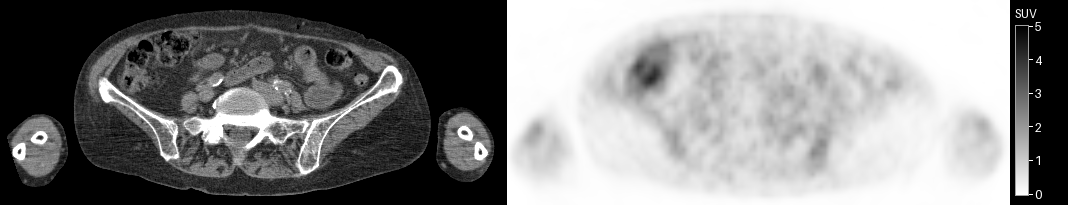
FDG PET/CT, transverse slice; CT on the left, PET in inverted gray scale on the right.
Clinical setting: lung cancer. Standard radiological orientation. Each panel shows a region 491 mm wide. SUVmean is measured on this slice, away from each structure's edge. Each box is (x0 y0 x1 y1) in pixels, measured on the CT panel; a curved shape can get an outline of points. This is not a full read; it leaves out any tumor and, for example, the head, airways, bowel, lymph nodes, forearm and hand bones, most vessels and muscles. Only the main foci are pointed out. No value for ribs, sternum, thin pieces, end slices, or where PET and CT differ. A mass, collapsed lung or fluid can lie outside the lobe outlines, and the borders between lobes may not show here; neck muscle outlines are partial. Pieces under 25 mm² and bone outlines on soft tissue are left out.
Pelvis.
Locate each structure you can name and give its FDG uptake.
On this slice:
Left iliac artery: (272 79 293 94)
Right iliac artery: (206 73 222 86)
Left iliac vein: (254 81 285 106); SUVmean 1.4
Right iliac vein: (198 88 213 101)
Left deep back muscles: (246 150 290 178); SUVmean 0.9
Right deep back muscles: (183 145 233 175); SUVmean 0.8
Left gluteus medius: outline 383,95 393,98 388,107 346,138 337,149 326,154 324,144 338,122; SUVmean 0.7
Right gluteus medius: outline 117,105 128,108 143,119 153,132 153,140 147,137 146,133 130,118 121,114
Left psoas: (289 93 303 106)
Left iliacus: (317 108 340 115)
Right psoas: (181 92 197 109); SUVmean 1.3
Left ilium: outline 388,65 394,65 400,73 402,81 396,91 360,104 335,121 320,144 317,168 298,175 295,162 312,121 336,115 353,104 377,83; SUVmean 1.6
Right ilium: outline 101,76 154,115 173,119 179,157 167,161 161,155 157,135 150,124 125,104 101,98 98,91; SUVmean 1.5
Sacrum: (183 107 308 157); SUVmean 1.4
Vertebra: (209 139 217 143)
There is increased uptake outside the named organs at (141 73 148 81) (peak SUV 4.3 in this picture).